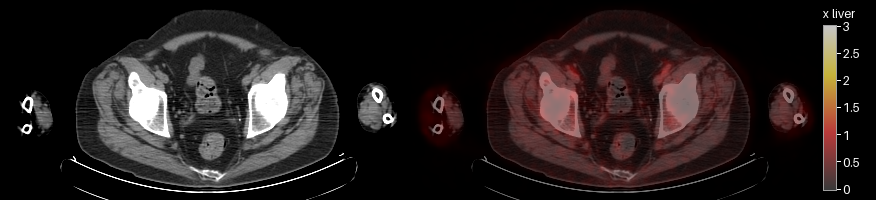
18F-FDG PET/CT, axial view; left: CT; right: fused PET/CT.
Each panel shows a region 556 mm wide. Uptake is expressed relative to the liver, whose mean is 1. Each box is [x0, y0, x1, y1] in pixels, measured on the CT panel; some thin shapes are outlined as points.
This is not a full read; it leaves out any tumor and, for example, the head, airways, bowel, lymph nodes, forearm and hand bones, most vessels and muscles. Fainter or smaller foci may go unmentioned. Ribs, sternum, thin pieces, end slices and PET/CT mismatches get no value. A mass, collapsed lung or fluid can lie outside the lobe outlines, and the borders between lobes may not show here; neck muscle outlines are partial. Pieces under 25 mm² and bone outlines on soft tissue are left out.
Pelvic level.
Outlined structures:
- Left external iliac artery: [250, 69, 257, 77]
- Right external iliac artery: [155, 71, 161, 77]
- Left external iliac vein: [242, 75, 251, 85]
- Right external iliac vein: [160, 74, 168, 82]
- Left gluteus maximus: outline 314,115 316,117 315,130 304,144 282,158 256,169 244,173 236,171 236,168 246,158 274,146; mean uptake 0.2 times the liver's
- Right gluteus maximus: outline 101,120 139,143 171,156 187,168 189,173 182,175 158,168 116,151 100,136; mean uptake 0.3 times the liver's
- Left gluteus medius: [293, 76, 318, 127]; mean uptake 0.3 times the liver's
- Right gluteus medius: [95, 79, 120, 126]; mean uptake 0.3 times the liver's
- Left gluteus minimus: [283, 74, 301, 123]; mean uptake 0.3 times the liver's
- Right gluteus minimus: outline 115,74 122,77 123,96 128,113 140,128 129,124 118,111 113,92; mean uptake 0.4 times the liver's
- Left iliopsoas: [254, 58, 290, 82]; mean uptake 0.3 times the liver's
- Right iliopsoas: [125, 60, 161, 89]; mean uptake 0.4 times the liver's
- Left ilium and acetabulum: [247, 74, 287, 137]; mean uptake 0.3 times the liver's
- Right ilium and acetabulum: [128, 72, 168, 136]; mean uptake 0.4 times the liver's
- Coccyx or lowest sacrum: outline 190,167 197,170 216,171 223,175 216,179 214,177 203,175 191,169